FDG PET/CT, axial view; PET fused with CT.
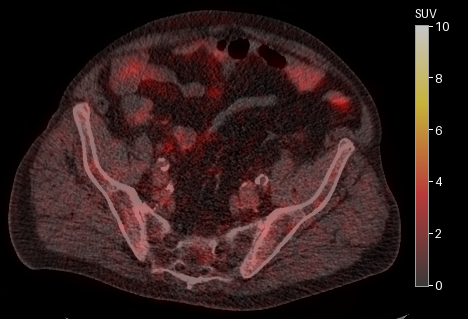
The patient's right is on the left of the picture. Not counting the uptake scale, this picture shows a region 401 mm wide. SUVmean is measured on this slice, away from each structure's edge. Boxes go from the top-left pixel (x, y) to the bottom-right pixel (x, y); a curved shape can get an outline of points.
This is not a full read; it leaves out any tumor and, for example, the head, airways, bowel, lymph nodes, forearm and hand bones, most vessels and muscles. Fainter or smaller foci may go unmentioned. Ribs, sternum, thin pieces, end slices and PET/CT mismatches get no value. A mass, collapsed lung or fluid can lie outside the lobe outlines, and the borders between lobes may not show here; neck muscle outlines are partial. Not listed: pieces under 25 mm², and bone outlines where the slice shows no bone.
Pelvic level.
Left iliac artery at (256, 174) to (267, 185). Right iliac artery at (156, 159) to (169, 170). The left iliac vein is at (242, 189) to (259, 207), SUVmean 1.7. Right iliac vein: (153, 171) to (167, 185). Right deep back muscles: (162, 276) to (179, 284). Left gluteus maximus (247, 248) to (356, 291): SUVmean 0.7. Right gluteus maximus, (36, 217) to (141, 278), SUVmean 0.7. The left gluteus medius is at outline (367, 172) (375, 177) (383, 208) (383, 218) (373, 238) (367, 241) (330, 241) (289, 253) (283, 251) (343, 205), SUVmean 0.8. The right gluteus medius is at (33, 134) to (115, 233), SUVmean 0.8. Left gluteus minimus, outline (350, 155) (358, 157) (361, 163) (355, 184) (329, 213) (307, 224) (307, 220) (327, 204), SUVmean 0.7. Right gluteus minimus outline (66, 122) (72, 123) (75, 129) (82, 164) (101, 195) (99, 199) (83, 187) (71, 167) (62, 141) (62, 128): SUVmean 0.9. Left iliopsoas, (271, 146) to (336, 205), SUVmean 0.9. The right iliopsoas is at (93, 119) to (150, 182), SUVmean 0.9. Left ilium outline (342, 139) (349, 140) (353, 150) (326, 204) (305, 219) (266, 264) (253, 275) (243, 276) (243, 265) (251, 255) (267, 217) (274, 209) (296, 205) (316, 191) (336, 159): SUVmean 1.4. Right ilium outline (79, 103) (89, 106) (90, 130) (99, 164) (111, 177) (135, 189) (145, 240) (139, 255) (126, 241) (105, 195) (94, 184) (83, 164) (82, 140) (73, 113) (74, 106): SUVmean 1.4. Sacrum (140, 205) to (262, 287): SUVmean 1.0.